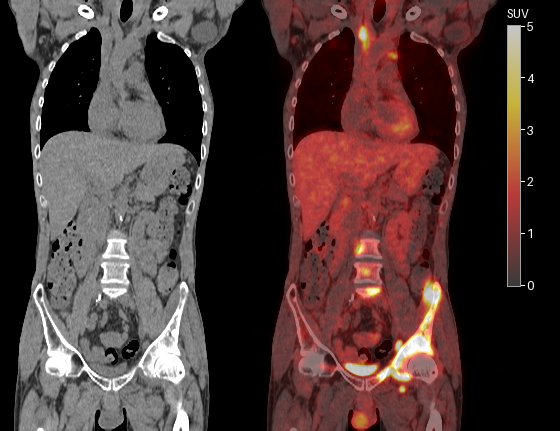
[18F]FDG PET/CT, coronal view; left: CT; right: fused PET/CT.
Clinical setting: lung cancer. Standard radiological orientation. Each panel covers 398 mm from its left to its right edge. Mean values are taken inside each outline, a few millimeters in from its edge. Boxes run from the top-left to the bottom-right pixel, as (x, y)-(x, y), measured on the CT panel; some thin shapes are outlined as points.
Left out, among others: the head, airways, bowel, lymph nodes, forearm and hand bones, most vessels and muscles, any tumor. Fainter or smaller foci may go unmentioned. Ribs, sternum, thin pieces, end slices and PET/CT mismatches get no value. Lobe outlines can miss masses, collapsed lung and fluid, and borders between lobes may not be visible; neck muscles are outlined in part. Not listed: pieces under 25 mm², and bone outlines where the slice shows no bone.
The plane lies in the middle of the trunk.
Urinary bladder, (90, 360)-(126, 376), peak above SUV 5, the top of the scale. Liver, (41, 131)-(170, 239) and (176, 146)-(181, 153), SUVmean 1.7. Left lower lobe, (158, 118)-(202, 162), SUVmean 0.4, well below the liver. Right lower lobe, (40, 118)-(87, 147), SUVmean 0.4, well below the liver. The right middle lobe is at (41, 79)-(95, 125), SUVmean 0.4, well below the liver. Left upper lobe, (144, 36)-(202, 126), SUVmean 0.5, well below the liver. The right upper lobe is at (50, 28)-(100, 83), SUVmean 0.5, well below the liver. Pancreas (135, 184)-(153, 200): SUVmean 1.1, below the liver. Stomach (140, 146)-(183, 194): SUVmean 1.7, similar to the liver. Left thyroid lobe (130, 0)-(141, 20): SUVmean 1.0, below the liver. The right thyroid lobe is at (114, 0)-(119, 16). Myocardium outline (142, 101) (153, 103) (163, 116) (162, 132) (153, 140) (134, 140) (123, 132) (123, 126) (131, 133) (142, 137) (156, 132) (156, 116) (152, 111) (139, 104): SUVmean 1.5, similar to the liver. The left atrium is at (121, 105)-(136, 125). Right atrium, (88, 86)-(117, 130), SUVmean 0.9, below the liver. Left ventricle, (125, 105)-(155, 136), SUVmean 1.8, similar to the liver. Aorta, (109, 39)-(138, 104) and (114, 187)-(127, 220), SUVmean 1.1, below the liver. Right iliac artery at (95, 294)-(99, 303). Left iliac vein (118, 292)-(132, 306) and (139, 320)-(145, 338): SUVmean 1.0, below the liver. The right iliac vein is at (93, 283)-(99, 297) and (79, 319)-(85, 334). The inferior vena cava is at (95, 186)-(110, 241), SUVmean 1.0, below the liver. The portal and splenic vein is at (88, 176)-(92, 179). Pulmonary artery, (121, 62)-(142, 83), SUVmean 1.0, below the liver. Left gluteus medius, (186, 296)-(203, 363), SUVmean 0.8. Right gluteus medius (19, 305)-(33, 363): SUVmean 0.6. Left gluteus minimus, (180, 311)-(195, 366), SUVmean 0.8. Right gluteus minimus (31, 309)-(42, 355): SUVmean 0.7. The left iliopsoas is at (132, 262)-(170, 336) and (167, 390)-(177, 404), SUVmean 0.8. Left psoas at (130, 244)-(134, 252). Right iliopsoas, outline (93, 264) (95, 266) (94, 293) (89, 302) (87, 314) (75, 337) (75, 342) (68, 344) (51, 318) (46, 308) (46, 302) (60, 319) (65, 320) (73, 306) (76, 290) and (43, 380)-(59, 396), SUVmean 0.8. Left ilium and acetabulum outline (182, 281) (187, 287) (187, 293) (177, 328) (178, 353) (161, 357) (153, 365) (152, 374) (146, 376) (138, 365) (146, 349) (162, 333) (162, 330) (173, 316) (179, 303) (180, 283): overlapped by the focus. The left pubic bone is at (112, 373)-(133, 391), SUVmean 1.3 outside the focus. Right ilium, acetabulum and superior pubic ramus, outline (38, 283) (42, 285) (42, 299) (56, 329) (77, 350) (90, 371) (99, 377) (109, 380) (109, 389) (107, 391) (90, 378) (86, 372) (82, 372) (78, 376) (68, 376) (63, 362) (56, 357) (48, 355) (43, 320) (41, 319) (40, 309) (33, 297) (33, 292), SUVmean 0.9. The left clavicle is at (153, 6)-(166, 20), SUVmean 0.5. Right clavicle, (78, 4)-(92, 18), SUVmean 0.4. The left femur is at (154, 354)-(183, 385) and (173, 401)-(188, 430), SUVmean 0.6. Right femur (45, 356)-(66, 376) and (37, 427)-(43, 430): SUVmean 0.5. Vertebrae (parts of three levels) (101, 238)-(128, 258) and (99, 262)-(129, 282) and (103, 289)-(125, 297): SUVmean 1.7 outside the foci. Right ribs: (76, 32)-(85, 38) and (62, 43)-(67, 51) and (48, 62)-(54, 70) and (41, 79)-(47, 87) and (39, 97)-(42, 106) and (36, 116)-(40, 130) and (34, 146)-(39, 158) and (37, 172)-(40, 185) and (40, 195)-(44, 201). The left ribs are at (157, 32)-(173, 42) and (184, 49)-(189, 55) and (195, 67)-(199, 76) and (198, 86)-(202, 95) and (203, 101)-(205, 111) and (203, 122)-(206, 134) and (201, 144)-(204, 158) and (195, 174)-(200, 188) and (189, 201)-(193, 209).
Increased uptake at the edge of the left hip bone covers (125, 335)-(177, 379) (peak above SUV 5, the top of the scale). Focal uptake at the edge of the left ilium, at (170, 283)-(186, 304): peak above SUV 5, the top of the scale. There is a focus of increased uptake in the chest, right of the midline, next to the aorta (peak above SUV 5, the top of the scale), at (105, 24)-(115, 48). There is a focus of increased uptake in the left ilium (peak above SUV 5, the top of the scale), at (171, 313)-(177, 321). A focus of increased uptake lies in the spine, at (115, 289)-(124, 293); peak SUV 4.9 in this picture. Focal uptake in the left ilium, at (168, 324)-(170, 327): peak SUV 4.5 in this picture.